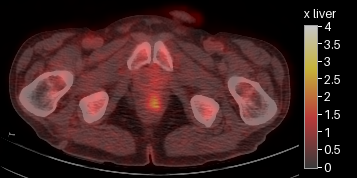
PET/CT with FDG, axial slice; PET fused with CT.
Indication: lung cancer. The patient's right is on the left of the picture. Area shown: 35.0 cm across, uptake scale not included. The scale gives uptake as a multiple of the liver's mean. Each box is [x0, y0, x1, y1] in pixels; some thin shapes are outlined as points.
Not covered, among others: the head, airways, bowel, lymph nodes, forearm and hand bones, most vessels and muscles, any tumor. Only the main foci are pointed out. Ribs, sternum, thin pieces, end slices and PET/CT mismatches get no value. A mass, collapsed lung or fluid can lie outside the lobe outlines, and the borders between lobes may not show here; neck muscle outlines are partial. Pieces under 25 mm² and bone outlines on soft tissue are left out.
Pelvic level.
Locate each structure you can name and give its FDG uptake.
[{"structure": "left femoral artery", "location": "[216, 43, 220, 49]"}, {"structure": "right femoral artery", "location": "[83, 38, 91, 46]"}, {"structure": "right femoral vein", "location": "[94, 39, 98, 43]"}, {"structure": "left gluteus maximus", "location": "[166, 127, 248, 155]", "uptake": "mean uptake 0.5 times the liver's"}, {"structure": "right gluteus maximus", "location": "[50, 126, 133, 154]", "uptake": "mean uptake 0.5 times the liver's"}, {"structure": "left iliopsoas", "location": "[226, 52, 249, 73]", "uptake": "mean uptake 0.5 times the liver's"}, {"structure": "right iliopsoas", "location": "[53, 45, 79, 64]", "uptake": "mean uptake 0.4 times the liver's"}, {"structure": "left ischium", "location": "[191, 95, 218, 126]", "uptake": "mean uptake 1.0 times the liver's"}, {"structure": "left pubic body", "location": "[153, 41, 172, 70]", "uptake": "mean uptake 1.0 times the liver's"}, {"structure": "right ischium", "location": "[80, 92, 107, 122]", "uptake": "mean uptake 1.0 times the liver's"}, {"structure": "right pubic bone", "location": "[127, 42, 150, 69]", "uptake": "mean uptake 1.1 times the liver's"}, {"structure": "left femur", "location": "[228, 76, 276, 124]", "uptake": "mean uptake 0.6 times the liver's"}, {"structure": "right femur", "location": "[20, 70, 73, 116]", "uptake": "mean uptake 0.6 times the liver's"}]